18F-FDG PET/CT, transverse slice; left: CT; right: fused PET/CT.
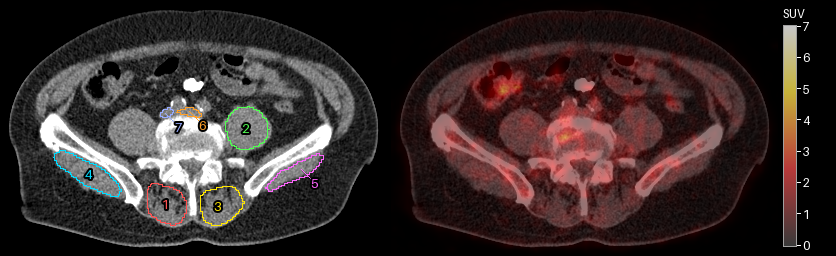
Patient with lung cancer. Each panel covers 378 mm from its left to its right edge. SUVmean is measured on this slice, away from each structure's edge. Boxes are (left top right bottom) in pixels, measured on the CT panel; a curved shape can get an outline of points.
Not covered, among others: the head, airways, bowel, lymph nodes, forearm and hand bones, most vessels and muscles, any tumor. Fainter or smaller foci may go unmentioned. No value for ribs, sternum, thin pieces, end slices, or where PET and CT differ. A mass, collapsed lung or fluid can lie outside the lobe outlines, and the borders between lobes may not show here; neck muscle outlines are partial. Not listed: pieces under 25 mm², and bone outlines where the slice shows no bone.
Level of the iliac crests.
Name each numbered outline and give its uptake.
1: right deep back muscles, SUVmean 0.7
2: left psoas, SUVmean 1.0
3: left deep back muscles, SUVmean 0.7
4: right gluteus medius, SUVmean 0.9
5: left gluteus medius, SUVmean 0.7
6: left common iliac vein
7: right common iliac vein
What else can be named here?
Left common iliac artery: (197 100 212 112)
Right common iliac artery: (171 97 186 109)
Right psoas: (110 109 153 152); SUVmean 1.0
Right iliacus: (79 133 119 159)
Left ilium: outline 324,123 329,123 332,132 323,148 308,152 277,169 262,184 256,196 245,193 243,186 257,169 309,137; SUVmean 1.3
Right ilium: outline 50,113 56,113 83,143 132,173 142,190 136,208 125,200 127,194 122,184 107,169 70,149 45,145 40,137 40,126; SUVmean 1.4
Vertebrae (parts of two levels): (185 120 224 140) and (157 121 167 129) and (137 150 221 180) and (227 158 242 166) and (200 172 215 185) and (170 173 182 183) and (187 180 195 214); SUVmean 1.6